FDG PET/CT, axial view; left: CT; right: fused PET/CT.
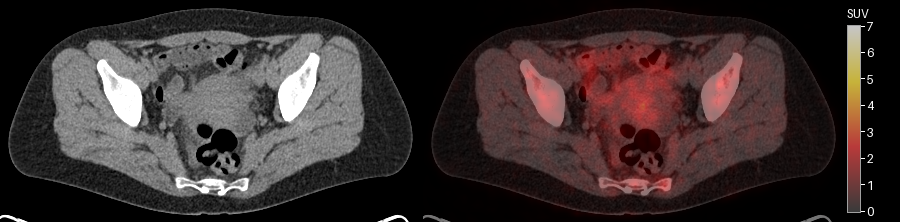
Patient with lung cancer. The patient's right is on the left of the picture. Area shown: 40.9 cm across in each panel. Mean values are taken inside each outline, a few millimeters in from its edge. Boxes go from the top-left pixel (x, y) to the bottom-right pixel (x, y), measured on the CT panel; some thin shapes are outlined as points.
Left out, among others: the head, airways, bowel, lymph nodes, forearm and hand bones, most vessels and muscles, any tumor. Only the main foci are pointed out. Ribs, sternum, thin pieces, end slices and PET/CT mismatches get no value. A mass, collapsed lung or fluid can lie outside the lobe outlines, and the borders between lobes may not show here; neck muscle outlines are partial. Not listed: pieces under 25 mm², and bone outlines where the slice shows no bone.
Pelvis.
Left external iliac artery at (260, 55) to (268, 66). Right external iliac artery at (142, 58) to (150, 66). Left external iliac vein: (252, 62) to (264, 86). Right external iliac vein: (148, 66) to (158, 81). The left gluteus maximus is at outline (356, 122) (358, 138) (352, 148) (306, 163) (268, 188) (256, 189) (252, 185) (269, 158) (289, 142) (329, 127), mean SUV 0.5. The right gluteus maximus is at outline (59, 118) (79, 129) (114, 139) (153, 156) (164, 167) (175, 189) (163, 191) (119, 169) (66, 151) (57, 129), mean SUV 0.4. The left gluteus medius is at (300, 50) to (359, 129), mean SUV 0.5. Right gluteus medius (52, 67) to (98, 128): mean SUV 0.5. Left gluteus minimus, (306, 52) to (335, 112), mean SUV 0.6. Right gluteus minimus (79, 59) to (116, 118): mean SUV 0.5. The left iliopsoas muscle is at (266, 35) to (318, 83), mean SUV 0.6. Right iliopsoas muscle, (92, 44) to (145, 85), mean SUV 0.7. Left iliac bone, (279, 53) to (318, 120), mean SUV 1.5. The right iliac bone and acetabulum are at (97, 59) to (141, 125), mean SUV 1.5. The sacrum is at (176, 178) to (247, 194), mean SUV 1.4.